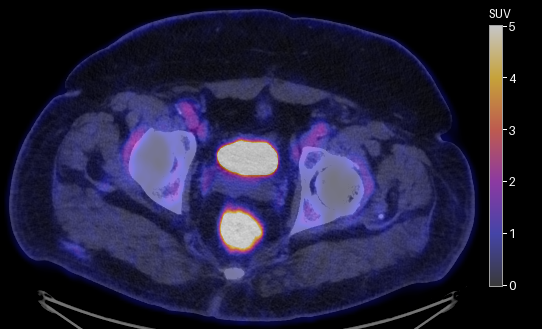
FDG PET/CT, axial slice; PET fused with CT.
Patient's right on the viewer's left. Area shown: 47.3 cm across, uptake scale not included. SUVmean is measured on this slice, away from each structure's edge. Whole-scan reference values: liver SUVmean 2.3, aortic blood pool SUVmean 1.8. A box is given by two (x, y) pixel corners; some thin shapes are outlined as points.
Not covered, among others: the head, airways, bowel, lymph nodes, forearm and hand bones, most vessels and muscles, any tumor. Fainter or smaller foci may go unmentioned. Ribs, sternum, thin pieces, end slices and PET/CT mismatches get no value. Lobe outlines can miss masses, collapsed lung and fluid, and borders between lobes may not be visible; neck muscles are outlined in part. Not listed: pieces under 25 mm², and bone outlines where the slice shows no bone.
Pelvis.
[{"structure": "urinary bladder", "location": "(217, 134)-(278, 172)", "uptake": "peak above SUV 5, the top of the scale"}, {"structure": "left external iliac or femoral artery", "location": "(315, 124)-(329, 135)"}, {"structure": "right external iliac or femoral artery", "location": "(177, 104)-(190, 115)"}, {"structure": "left external iliac or femoral vein", "location": "(299, 130)-(316, 145)"}, {"structure": "right external iliac or femoral vein", "location": "(184, 112)-(197, 128)"}, {"structure": "left gluteus maximus", "location": "(261, 223)-(424, 293)", "uptake": "SUVmean 0.4"}, {"structure": "right gluteus maximus", "location": "(57, 191)-(199, 283)", "uptake": "SUVmean 0.5"}, {"structure": "left gluteus medius", "location": "(398, 185)-(423, 207) and (382, 216)-(395, 227)"}, {"structure": "right gluteus medius", "location": "(59, 130)-(104, 189)", "uptake": "SUVmean 0.5"}, {"structure": "left gluteus minimus", "location": "(370, 162)-(394, 210)", "uptake": "SUVmean 0.5"}, {"structure": "right gluteus minimus", "location": "(102, 135)-(133, 190)", "uptake": "SUVmean 0.7"}, {"structure": "left iliopsoas", "location": "(323, 127)-(373, 152)", "uptake": "SUVmean 0.6"}, {"structure": "right iliopsoas", "location": "(127, 96)-(180, 130)", "uptake": "SUVmean 0.7"}, {"structure": "left hip bone around the acetabulum", "location": "(291, 147)-(355, 234)", "uptake": "SUVmean 0.9"}, {"structure": "right ilium and acetabulum", "location": "(131, 128)-(195, 213)", "uptake": "SUVmean 0.8"}, {"structure": "coccyx or lowest sacrum", "location": "(223, 269)-(243, 279)"}, {"structure": "left femur", "location": "(316, 165)-(363, 209)", "uptake": "SUVmean 0.3"}, {"structure": "right femur", "location": "(142, 146)-(172, 176)", "uptake": "SUVmean 0.3"}]
There is also increased uptake at (220, 211)-(261, 248) (peak above SUV 5, the top of the scale), outside the named organs.